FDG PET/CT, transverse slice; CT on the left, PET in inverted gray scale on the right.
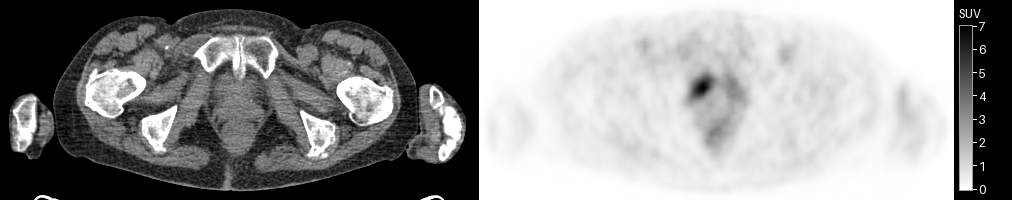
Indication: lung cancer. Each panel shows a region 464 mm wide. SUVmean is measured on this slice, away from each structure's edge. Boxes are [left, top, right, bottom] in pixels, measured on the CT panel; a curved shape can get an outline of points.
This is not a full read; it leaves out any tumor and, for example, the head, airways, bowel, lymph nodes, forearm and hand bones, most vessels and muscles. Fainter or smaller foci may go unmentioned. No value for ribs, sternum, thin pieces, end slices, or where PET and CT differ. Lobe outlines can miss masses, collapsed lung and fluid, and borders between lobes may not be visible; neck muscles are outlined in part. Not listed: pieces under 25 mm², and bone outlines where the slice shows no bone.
The slice passes through the pelvis.
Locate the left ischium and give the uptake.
At [300, 111, 335, 156]; mean SUV 0.8.
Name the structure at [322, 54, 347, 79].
Left iliopsoas muscle, mean SUV 0.7.
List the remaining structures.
Right pubis: [196, 37, 238, 73]; mean SUV 1.6
Left gluteus maximus: outline 371,129 378,132 378,139 372,145 333,164 312,170 280,168 263,171 259,168 259,158 276,149 288,149 306,158 322,160 354,135; mean SUV 0.7
Right gluteus maximus: outline 92,117 119,124 131,137 154,151 195,149 204,154 205,162 199,167 177,167 143,159 106,144 92,131; mean SUV 0.7
Left femoral artery: [308, 46, 316, 56]
Left pubis: [240, 37, 278, 77]; mean SUV 1.3
Right femoral artery: [159, 35, 170, 48]
Left femur: [337, 76, 392, 125]; mean SUV 0.7
Right femur: [85, 69, 145, 117]; mean SUV 0.6
Left femoral vein: [297, 48, 308, 56]
Bladder: [216, 73, 258, 91]; peak above the display maximum of SUV 7
Right iliopsoas muscle: [134, 48, 158, 70]; mean SUV 0.8
Right ischium: [142, 106, 176, 150]; mean SUV 0.8
Increased uptake in or close to the bladder lies at [213, 76, 233, 97]; peak above the display maximum of SUV 7.